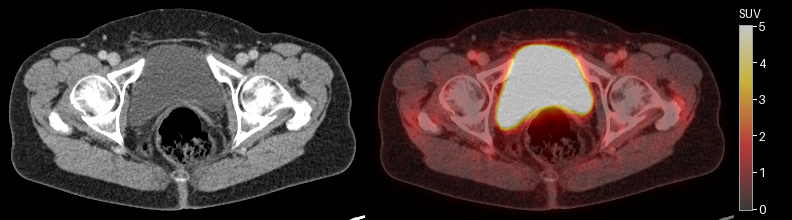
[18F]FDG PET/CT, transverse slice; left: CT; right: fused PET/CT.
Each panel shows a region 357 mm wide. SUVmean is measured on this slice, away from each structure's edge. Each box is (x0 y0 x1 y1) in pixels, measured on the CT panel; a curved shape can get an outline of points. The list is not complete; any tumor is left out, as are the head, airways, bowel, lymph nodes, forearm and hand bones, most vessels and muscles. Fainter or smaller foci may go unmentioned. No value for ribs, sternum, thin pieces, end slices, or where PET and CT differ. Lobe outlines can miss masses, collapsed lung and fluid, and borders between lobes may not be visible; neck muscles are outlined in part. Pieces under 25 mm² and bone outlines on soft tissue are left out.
Pelvic level.
Anatomy and uptake:
Urinary bladder: (132 45 221 122); peak above SUV 5, the top of the scale
Left femoral artery: (249 49 257 58)
Right femoral artery: (98 50 106 58)
Left femoral vein: (236 52 248 65)
Right femoral vein: (107 52 118 65)
Left gluteus maximus: (196 132 308 189); SUVmean 0.7
Right gluteus maximus: (46 135 162 189); SUVmean 0.7
Right gluteus medius: (32 96 55 129); SUVmean 1.2
Left iliopsoas: (255 53 283 75); SUVmean 0.8
Right iliopsoas: (69 55 100 69); SUVmean 0.6
Left hip bone around the acetabulum: outline 206,55 245,76 238,87 239,106 243,104 258,115 272,116 265,126 238,145 233,143 238,118 232,92 228,83 213,75; SUVmean 1.0
Right hip bone around the acetabulum: outline 141,58 145,59 145,66 126,86 118,113 118,131 122,136 122,142 118,143 92,128 84,116 105,112 118,94 107,75 125,69; SUVmean 0.9
Left femur: (242 75 311 129); SUVmean 0.7
Right femur: (68 75 114 116) and (49 112 69 132); SUVmean 0.7